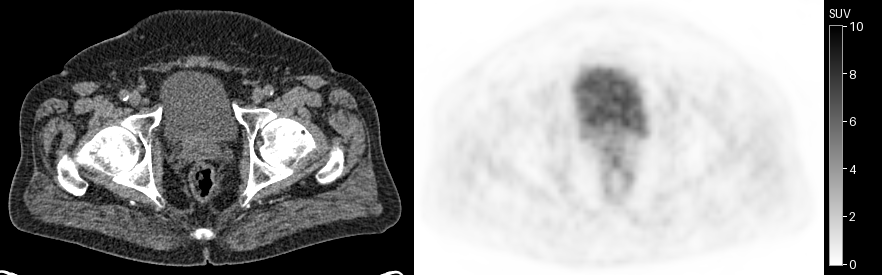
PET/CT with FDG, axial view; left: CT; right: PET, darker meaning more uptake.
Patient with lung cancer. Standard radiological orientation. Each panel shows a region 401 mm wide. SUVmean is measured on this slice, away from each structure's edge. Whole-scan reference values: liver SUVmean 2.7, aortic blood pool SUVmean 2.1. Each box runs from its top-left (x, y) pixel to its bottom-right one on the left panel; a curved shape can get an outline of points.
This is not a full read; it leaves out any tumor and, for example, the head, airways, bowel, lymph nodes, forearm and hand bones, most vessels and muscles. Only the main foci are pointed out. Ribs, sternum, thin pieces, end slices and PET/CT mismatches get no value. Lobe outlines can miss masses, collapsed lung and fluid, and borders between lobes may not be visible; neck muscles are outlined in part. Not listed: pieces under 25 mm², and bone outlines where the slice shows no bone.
Pelvis.
Urinary bladder, (162, 72) to (236, 141), peak SUV 7.3 in this picture. The left femoral artery is at (263, 85) to (273, 96). Right femoral artery at (119, 89) to (128, 99). Left femoral vein: (253, 88) to (264, 102). Right femoral vein at (129, 92) to (141, 105). The left gluteus maximus is at (228, 169) to (375, 248), SUVmean 0.8. Right gluteus maximus (31, 186) to (176, 248): SUVmean 0.7. The right gluteus medius is at (43, 146) to (56, 171). Left iliopsoas (273, 88) to (312, 116): SUVmean 0.9. Right iliopsoas, (92, 97) to (118, 116), SUVmean 0.7. The left hip bone around the acetabulum is at outline (233, 103) (239, 108) (264, 108) (275, 114) (272, 124) (256, 131) (255, 147) (261, 149) (271, 162) (292, 171) (279, 181) (260, 188) (247, 204) (243, 204) (242, 194) (249, 177) (248, 132) (234, 114), SUVmean 0.9. Right hip bone around the acetabulum, (112, 108) to (162, 204), SUVmean 1.2. Coccyx or lowest sacrum at (194, 228) to (213, 239). The left femur is at (260, 118) to (318, 168) and (317, 147) to (343, 182), SUVmean 0.6. Right femur, (57, 126) to (138, 194), SUVmean 0.6.
There is also increased uptake at (198, 155) to (205, 166) (peak SUV 5.1 in this picture).